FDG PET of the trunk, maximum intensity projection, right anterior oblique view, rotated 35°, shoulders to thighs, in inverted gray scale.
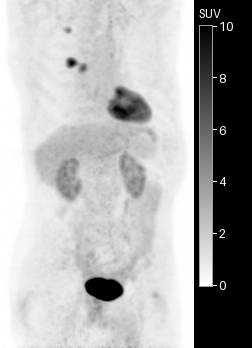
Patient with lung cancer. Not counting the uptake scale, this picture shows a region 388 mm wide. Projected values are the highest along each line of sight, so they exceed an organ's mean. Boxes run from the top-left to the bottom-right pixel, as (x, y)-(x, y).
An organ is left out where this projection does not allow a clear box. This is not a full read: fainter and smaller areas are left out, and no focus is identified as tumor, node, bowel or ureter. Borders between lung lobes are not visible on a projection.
The heart is at (85, 80)-(154, 128), peak above SUV 10, the top of the scale. The liver is at (32, 121)-(141, 197), projected value about SUV 2.6. Left kidney, (115, 150)-(149, 207), peak SUV 4.9 in this picture. Right kidney, (49, 155)-(85, 210), peak SUV 5.4 in this picture. Urinary bladder (82, 272)-(125, 303): peak above SUV 10, the top of the scale.
A focus of increased uptake lies in the right lung field, in or next to the right upper lobe, at (64, 56)-(88, 74); peak above SUV 10, the top of the scale. A focus of increased uptake lies in the right lung field, in or next to the right upper lobe, at (63, 26)-(71, 33); peak SUV 5.4 in this picture.